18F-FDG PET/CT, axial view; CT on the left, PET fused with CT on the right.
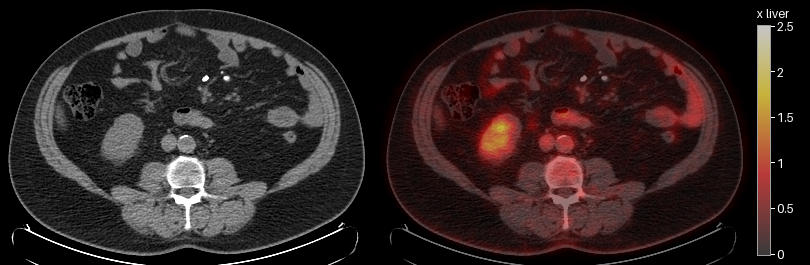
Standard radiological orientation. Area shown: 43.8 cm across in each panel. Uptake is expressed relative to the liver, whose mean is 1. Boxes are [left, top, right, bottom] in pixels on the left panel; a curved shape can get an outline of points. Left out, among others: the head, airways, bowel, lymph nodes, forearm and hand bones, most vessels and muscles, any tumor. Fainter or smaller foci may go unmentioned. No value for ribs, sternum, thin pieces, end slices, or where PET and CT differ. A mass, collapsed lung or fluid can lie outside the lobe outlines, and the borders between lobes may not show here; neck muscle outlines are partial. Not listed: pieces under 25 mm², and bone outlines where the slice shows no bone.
Abdominal level.
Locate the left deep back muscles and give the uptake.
At [192, 198, 251, 234]; mean uptake 0.2 times the liver's.
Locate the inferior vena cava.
At [161, 135, 175, 151].
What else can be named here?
Right deep back muscles: [125, 204, 183, 235]; mean uptake 0.2 times the liver's
Aorta: [178, 135, 195, 152]; mean uptake 0.8 times the liver's
Vertebra: [167, 157, 212, 228]; mean uptake 0.7 times the liver's
Left psoas: [208, 158, 235, 190]; mean uptake 0.2 times the liver's
Liver: [55, 104, 67, 129]
Right kidney: [101, 113, 143, 162]; mean uptake 1.1 times the liver's
Right psoas: [141, 163, 164, 193]; mean uptake 0.3 times the liver's